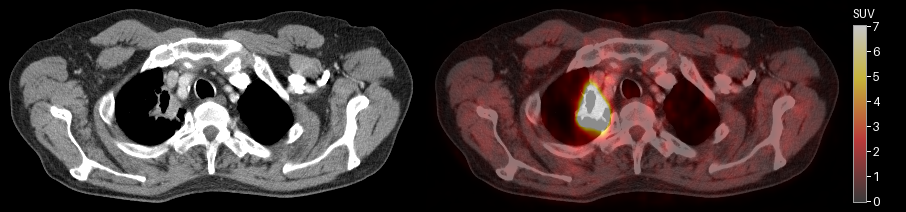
PET/CT with FDG, axial slice; CT on the left, PET fused with CT on the right.
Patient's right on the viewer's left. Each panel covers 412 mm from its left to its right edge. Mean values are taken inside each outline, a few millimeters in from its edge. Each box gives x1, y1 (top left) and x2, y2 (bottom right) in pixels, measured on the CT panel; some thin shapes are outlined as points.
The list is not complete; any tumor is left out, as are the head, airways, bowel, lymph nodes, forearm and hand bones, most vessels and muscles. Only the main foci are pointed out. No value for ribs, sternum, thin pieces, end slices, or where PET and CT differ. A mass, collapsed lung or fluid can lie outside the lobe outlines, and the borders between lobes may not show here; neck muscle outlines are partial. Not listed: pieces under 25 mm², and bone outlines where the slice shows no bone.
Lower neck and top of the chest.
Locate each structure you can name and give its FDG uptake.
[{"structure": "left upper lobe", "location": "x1=238 y1=81 x2=291 y2=143", "uptake": "SUVmean 0.6"}, {"structure": "right upper lobe", "location": "x1=115 y1=69 x2=168 y2=143", "uptake": "SUVmean 0.6"}, {"structure": "left deep back muscles", "location": "x1=217 y1=149 x2=245 y2=173", "uptake": "SUVmean 0.6"}, {"structure": "right deep back muscles", "location": "x1=171 y1=147 x2=204 y2=173", "uptake": "SUVmean 0.8"}, {"structure": "left clavicle", "location": "x1=224 y1=56 x2=242 y2=77"}, {"structure": "right clavicle", "location": "x1=184 y1=62 x2=191 y2=67"}, {"structure": "left scapula", "location": "outline 357,95 368,100 355,118 354,151 358,164 348,168 349,150 345,145 339,145 313,165 285,171 288,165 317,158 342,135 347,104", "uptake": "SUVmean 0.9"}, {"structure": "right scapula", "location": "outline 52,107 70,113 70,133 89,159 121,174 141,176 143,180 116,175 98,167 93,167 84,180 75,177 70,171 81,163 82,156 66,132 66,122 52,114", "uptake": "SUVmean 0.8"}, {"structure": "sternum", "location": "x1=177 y1=38 x2=238 y2=60"}, {"structure": "vertebrae (parts of two levels)", "location": "x1=194 y1=103 x2=228 y2=123 and outline 197,121 210,123 202,127 204,142 194,143 187,150 178,153 175,147 183,138 194,133 and outline 214,123 224,123 228,137 241,143 245,149 242,156 238,156 232,150 226,143 227,139 217,139 220,129 and x1=208 y1=146 x2=216 y2=173", "uptake": "SUVmean 1.4"}, {"structure": "right ribs", "location": "x1=142 y1=46 x2=165 y2=71 and x1=100 y1=92 x2=113 y2=123 and outline 187,115 192,119 192,129 157,156 135,156 118,146 118,143 152,149 162,146 184,126"}, {"structure": "left ribs", "location": "outline 255,57 267,64 288,99 280,96 258,76 255,71 and x1=288 y1=124 x2=301 y2=142 and outline 235,129 264,147 268,152 267,156 260,156 248,151 235,135"}]
A focus of increased uptake lies in the chest, right of the midline, next to the right upper lobe and a right rib, at x1=149 y1=80 x2=185 y2=135; peak above SUV 7, the top of the scale.